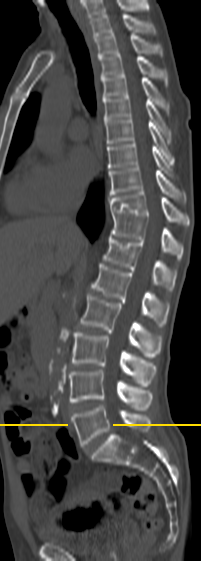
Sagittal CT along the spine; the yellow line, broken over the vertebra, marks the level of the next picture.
The line runs through the body of L5.
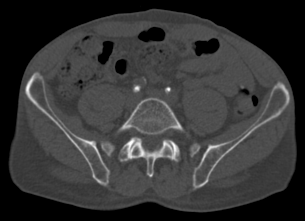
CT, axial slice, bone window.
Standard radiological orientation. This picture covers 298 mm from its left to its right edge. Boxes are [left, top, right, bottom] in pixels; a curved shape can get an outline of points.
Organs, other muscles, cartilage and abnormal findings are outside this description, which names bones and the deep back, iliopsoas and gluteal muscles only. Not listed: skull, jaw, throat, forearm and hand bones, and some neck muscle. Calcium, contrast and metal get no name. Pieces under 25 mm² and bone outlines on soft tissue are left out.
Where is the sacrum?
At [100, 141, 115, 155] and [190, 144, 199, 157].
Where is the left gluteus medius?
Outline 283,113 287,115 286,129 266,157 229,177 214,175 223,159.
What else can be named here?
Left psoas: [182, 88, 224, 130]
Right gluteus medius: outline 26,102 33,105 78,151 87,169 68,166 39,143 26,115
L5 vertebra: [119, 98, 182, 134] and [130, 142, 173, 175]
Left deep back muscles: [156, 164, 189, 197]
Left gluteus maximus: [222, 178, 242, 186]
Right psoas: [80, 85, 124, 127]
Right deep back muscles: [113, 161, 145, 194]
Right ilium: outline 34,71 39,71 44,79 45,97 62,123 80,138 95,141 101,160 109,170 107,186 97,183 90,165 76,145 29,100 25,87
Right iliacus: outline 51,99 60,110 68,115 76,116 92,135 88,137 79,134 69,127 57,115
Left ilium: outline 277,81 286,85 289,91 289,103 281,114 254,129 226,152 210,171 207,181 193,189 194,168 202,160 208,145 235,139 253,124 267,106
Right gluteus maximus: [48, 165, 87, 183]
Left iliacus: outline 260,108 258,117 239,134 221,141 213,140 214,136 227,130 231,125 255,115